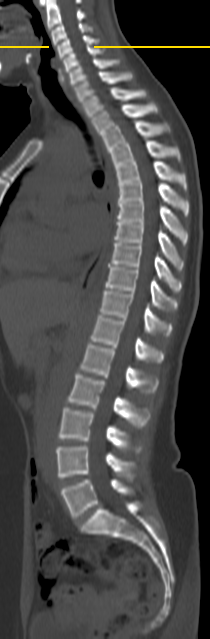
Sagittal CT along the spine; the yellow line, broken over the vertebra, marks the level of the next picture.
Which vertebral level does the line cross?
The line runs through the body of C4.
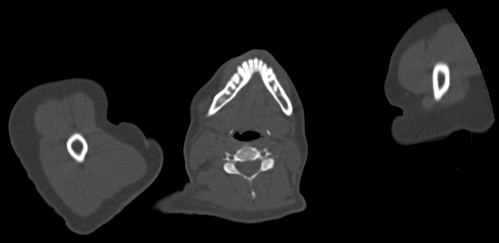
Transverse CT slice, bone window.
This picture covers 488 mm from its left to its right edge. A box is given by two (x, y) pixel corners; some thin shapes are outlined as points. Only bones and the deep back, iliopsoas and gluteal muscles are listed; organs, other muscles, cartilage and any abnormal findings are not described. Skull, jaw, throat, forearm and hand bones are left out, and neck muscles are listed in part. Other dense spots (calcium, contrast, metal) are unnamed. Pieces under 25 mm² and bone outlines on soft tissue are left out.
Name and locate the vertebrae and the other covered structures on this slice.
On this slice:
- C4 vertebra: (224, 147)-(274, 174)
- Part of C5: (242, 173)-(257, 180)
- Left humerus: (432, 61)-(449, 101)
- Right humerus: (66, 132)-(87, 162)